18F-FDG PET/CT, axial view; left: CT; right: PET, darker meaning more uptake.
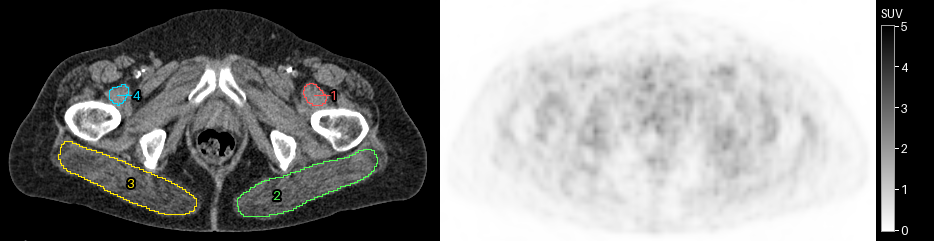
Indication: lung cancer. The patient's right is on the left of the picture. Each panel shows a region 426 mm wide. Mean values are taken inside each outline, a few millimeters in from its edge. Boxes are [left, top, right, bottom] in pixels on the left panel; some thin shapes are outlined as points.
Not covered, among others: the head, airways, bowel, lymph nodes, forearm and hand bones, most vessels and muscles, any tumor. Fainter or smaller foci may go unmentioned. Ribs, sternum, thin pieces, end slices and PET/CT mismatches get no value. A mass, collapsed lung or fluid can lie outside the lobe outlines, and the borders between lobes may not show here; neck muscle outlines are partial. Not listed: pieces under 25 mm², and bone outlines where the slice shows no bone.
The slice passes through the pelvis.
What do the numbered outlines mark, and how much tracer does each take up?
1: left iliopsoas, SUVmean 0.8
2: left gluteus maximus, SUVmean 0.7
3: right gluteus maximus, SUVmean 0.6
4: right iliopsoas, SUVmean 1.2
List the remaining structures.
Left ischium: [270, 131, 295, 170]; SUVmean 1.4
Left pubic bone: [219, 65, 246, 108]; SUVmean 1.3
Right ischium: [139, 129, 164, 168]; SUVmean 1.3
Right pubic bone: [188, 69, 215, 105]; SUVmean 1.5
Left femur: [311, 108, 368, 150]; SUVmean 0.7
Right femur: [65, 101, 120, 141]; SUVmean 0.7